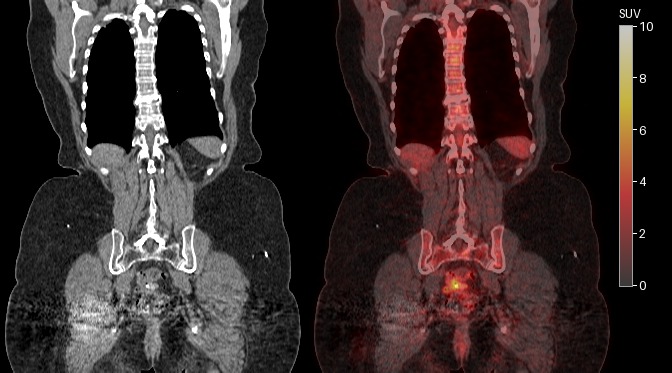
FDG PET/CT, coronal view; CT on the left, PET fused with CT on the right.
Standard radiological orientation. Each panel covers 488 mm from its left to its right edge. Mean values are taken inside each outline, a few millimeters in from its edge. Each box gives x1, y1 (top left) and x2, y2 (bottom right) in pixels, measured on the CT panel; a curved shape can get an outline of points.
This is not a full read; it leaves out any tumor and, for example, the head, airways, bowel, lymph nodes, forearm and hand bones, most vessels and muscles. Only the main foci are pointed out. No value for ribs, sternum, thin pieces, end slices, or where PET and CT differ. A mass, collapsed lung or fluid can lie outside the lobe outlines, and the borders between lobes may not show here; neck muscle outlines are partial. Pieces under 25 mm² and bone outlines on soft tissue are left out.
The plane lies in the back part of the trunk.
Outlined structures:
- Liver: x1=94 y1=144 x2=122 y2=166; SUVmean 2.3
- Left lower lobe: x1=155 y1=28 x2=221 y2=145; SUVmean 0.6
- Right lower lobe: x1=85 y1=47 x2=134 y2=151; SUVmean 0.7
- Left upper lobe: x1=158 y1=11 x2=199 y2=40; SUVmean 0.6
- Right upper lobe: x1=89 y1=19 x2=132 y2=63; SUVmean 0.6
- Spleen: x1=188 y1=137 x2=218 y2=156; SUVmean 2.7
- Left deep back muscles: x1=155 y1=159 x2=190 y2=231 and x1=147 y1=0 x2=154 y2=5; SUVmean 1.1
- Right deep back muscles: x1=114 y1=161 x2=148 y2=239 and x1=120 y1=0 x2=135 y2=12; SUVmean 1.1
- Left gluteus maximus: x1=194 y1=251 x2=243 y2=372; SUVmean 0.7
- Right gluteus maximus: x1=68 y1=253 x2=113 y2=372; SUVmean 0.7
- Left gluteus medius: x1=194 y1=229 x2=210 y2=263; SUVmean 0.8
- Right gluteus medius: x1=98 y1=232 x2=111 y2=261; SUVmean 0.9
- Left ilium: x1=179 y1=225 x2=195 y2=273; SUVmean 2.6
- Left ischium: x1=192 y1=326 x2=196 y2=333
- Right ilium: x1=109 y1=229 x2=122 y2=273; SUVmean 2.3
- Sacrum: x1=120 y1=232 x2=182 y2=271; SUVmean 2.5
- Left scapula: outline 208,0 230,0 228,7 229,48 220,76 217,74 222,59 219,13 217,7; SUVmean 1.4
- Right scapula: outline 72,0 75,0 86,14 75,22 73,30 74,55 71,60 74,74 70,76 69,60 73,50 72,26 75,18; SUVmean 1.2
- Vertebrae (parts of 17 levels): x1=137 y1=0 x2=143 y2=5 and x1=155 y1=0 x2=160 y2=5 and x1=133 y1=6 x2=152 y2=16 and x1=146 y1=13 x2=154 y2=21 and x1=127 y1=15 x2=138 y2=23 and x1=135 y1=24 x2=143 y2=40 and x1=146 y1=26 x2=152 y2=40 and x1=136 y1=41 x2=154 y2=53 and x1=136 y1=54 x2=152 y2=66 and x1=136 y1=67 x2=154 y2=80 and x1=137 y1=79 x2=155 y2=93 and x1=135 y1=94 x2=159 y2=102 and x1=138 y1=103 x2=160 y2=119 and x1=139 y1=118 x2=159 y2=130 and x1=139 y1=135 x2=148 y2=156 and x1=152 y1=135 x2=160 y2=155 and x1=157 y1=150 x2=163 y2=160 and x1=137 y1=152 x2=141 y2=160 and x1=147 y1=159 x2=154 y2=171 and x1=150 y1=180 x2=154 y2=194 and x1=149 y1=195 x2=155 y2=211 and x1=146 y1=210 x2=154 y2=224 and x1=147 y1=225 x2=154 y2=231; SUVmean 3.5
- Right ribs: x1=104 y1=13 x2=127 y2=20 and x1=92 y1=26 x2=99 y2=33 and x1=130 y1=28 x2=134 y2=33 and x1=88 y1=37 x2=93 y2=44 and x1=134 y1=39 x2=135 y2=44 and x1=85 y1=49 x2=89 y2=57 and x1=83 y1=66 x2=87 y2=74 and x1=83 y1=82 x2=86 y2=93 and x1=81 y1=101 x2=85 y2=110 and x1=136 y1=118 x2=138 y2=126 and x1=81 y1=124 x2=85 y2=132 and x1=132 y1=139 x2=137 y2=145 and x1=86 y1=146 x2=89 y2=153 and x1=101 y1=167 x2=107 y2=173
- Left ribs: x1=181 y1=6 x2=192 y2=10 and x1=157 y1=11 x2=163 y2=16 and x1=194 y1=15 x2=199 y2=21 and x1=199 y1=24 x2=203 y2=31 and x1=154 y1=26 x2=156 y2=31 and x1=202 y1=37 x2=206 y2=46 and x1=204 y1=52 x2=208 y2=61 and x1=207 y1=67 x2=210 y2=78 and x1=210 y1=88 x2=214 y2=98 and x1=219 y1=112 x2=221 y2=123 and x1=161 y1=116 x2=163 y2=126 and x1=161 y1=137 x2=166 y2=143 and x1=221 y1=144 x2=225 y2=153 and x1=207 y1=167 x2=211 y2=173
There is also increased uptake at x1=134 y1=277 x2=157 y2=291 (peak SUV 7.1 in this picture), outside the named organs.